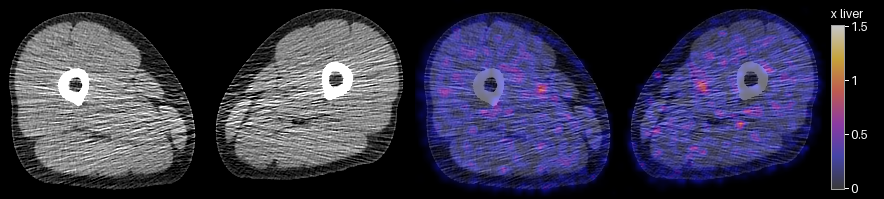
[18F]FDG PET/CT, axial slice; CT on the left, PET fused with CT on the right.
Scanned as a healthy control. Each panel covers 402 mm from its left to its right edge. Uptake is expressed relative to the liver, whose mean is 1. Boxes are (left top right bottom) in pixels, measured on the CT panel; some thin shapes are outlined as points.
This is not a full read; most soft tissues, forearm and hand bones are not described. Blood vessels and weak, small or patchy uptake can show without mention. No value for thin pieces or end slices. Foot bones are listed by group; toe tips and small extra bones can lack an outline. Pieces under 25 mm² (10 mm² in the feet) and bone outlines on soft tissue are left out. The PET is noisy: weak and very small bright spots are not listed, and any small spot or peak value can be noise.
Thighs.
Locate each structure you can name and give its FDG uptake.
[{"structure": "left femur", "location": "(321 61 352 99)", "uptake": "mean uptake 0.1 times the liver's"}, {"structure": "right femur", "location": "(58 68 89 105)", "uptake": "mean uptake 0.1 times the liver's"}]